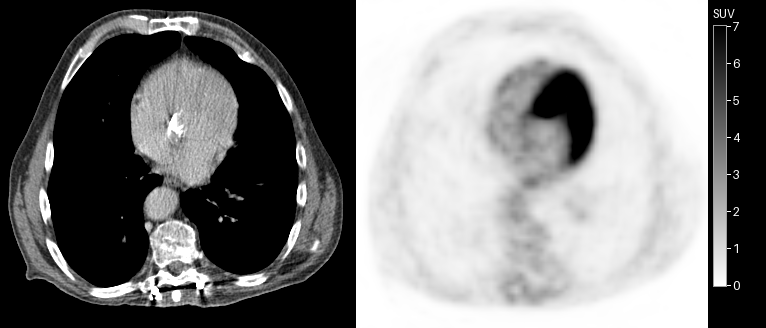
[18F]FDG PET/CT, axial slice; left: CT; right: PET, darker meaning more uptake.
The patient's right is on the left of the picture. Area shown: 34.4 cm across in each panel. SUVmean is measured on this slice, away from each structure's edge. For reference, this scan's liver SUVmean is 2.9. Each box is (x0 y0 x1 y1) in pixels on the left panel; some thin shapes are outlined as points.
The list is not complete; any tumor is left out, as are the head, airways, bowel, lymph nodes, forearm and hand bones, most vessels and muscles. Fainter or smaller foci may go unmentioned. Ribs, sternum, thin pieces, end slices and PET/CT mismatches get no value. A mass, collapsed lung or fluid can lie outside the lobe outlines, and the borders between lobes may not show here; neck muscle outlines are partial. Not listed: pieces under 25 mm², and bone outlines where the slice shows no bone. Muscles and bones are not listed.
The slice passes through the chest.
On this slice:
- Left lower lobe: (182 160 297 273); SUVmean 0.6, well below the liver
- Right lower lobe: (48 154 160 285); SUVmean 0.6, well below the liver
- Right middle lobe: (55 32 180 161); SUVmean 0.5, well below the liver
- Left upper lobe: outline 187,37 221,43 242,62 260,69 271,80 291,122 295,159 258,162 227,176 215,174 225,157 238,145 242,128 241,105 230,80 215,65 191,50 185,41; SUVmean 0.6, well below the liver
- Myocardium: outline 208,68 223,75 238,100 237,134 234,144 221,159 216,159 215,155 230,119 224,92 212,85 194,116 179,114 188,92; above SUV 7, the top of the scale
- Left atrium: (161 139 214 182); SUVmean 2.6, similar to the liver
- Right atrium: (125 97 167 159); SUVmean 2.5, similar to the liver
- Left ventricle: (179 86 229 154); SUVmean 6.2, well above the liver
- Right ventricle: (142 57 207 116); SUVmean 3.2, similar to the liver
- Aorta: (144 188 178 219); SUVmean 2.3, below the liver